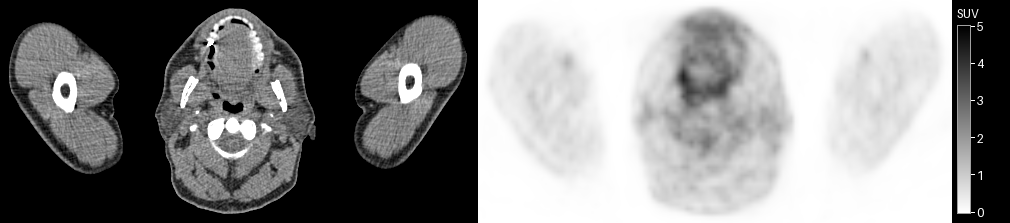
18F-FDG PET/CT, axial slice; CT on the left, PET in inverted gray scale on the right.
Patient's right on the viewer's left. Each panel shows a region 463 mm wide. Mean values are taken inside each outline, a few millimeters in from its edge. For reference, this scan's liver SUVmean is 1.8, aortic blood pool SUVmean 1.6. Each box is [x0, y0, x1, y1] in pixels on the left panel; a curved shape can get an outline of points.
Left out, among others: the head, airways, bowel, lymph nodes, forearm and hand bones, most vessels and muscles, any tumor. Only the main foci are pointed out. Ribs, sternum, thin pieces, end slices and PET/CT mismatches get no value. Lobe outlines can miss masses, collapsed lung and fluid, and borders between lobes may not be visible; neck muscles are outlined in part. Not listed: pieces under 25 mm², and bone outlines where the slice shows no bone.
Level of the upper cervical spine.
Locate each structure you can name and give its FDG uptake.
| Structure | Location | Uptake |
|---|---|---|
| left humerus | [398, 63, 421, 103] | SUVmean 0.6 |
| right humerus | [53, 71, 76, 112] | SUVmean 0.7 |
| cervical vertebrae (parts of two levels) | [207, 119, 223, 139] and [226, 119, 237, 131] and [240, 120, 254, 139] and [261, 123, 271, 131] and [190, 125, 197, 130] and [218, 149, 245, 158] | - |
An area of increased uptake lies at the level of the upper neck, over 4 cm in front of the spine, near the midline, covering [199, 49, 259, 107]; peak SUV 4.3 in this picture. A focus of increased uptake lies at the level of the upper neck, over 4 cm in front of the spine, near the midline, at [215, 23, 243, 46]; peak SUV 3.0 in this picture. There is a focus of increased uptake at the level of the upper neck, over 4 cm in front of the spine (peak SUV 2.7 in this picture), at [248, 26, 255, 31]. There is a focus of increased uptake at the level of the upper neck, near the midline, beside the spine (peak SUV 2.6 in this picture), at [225, 137, 231, 146].